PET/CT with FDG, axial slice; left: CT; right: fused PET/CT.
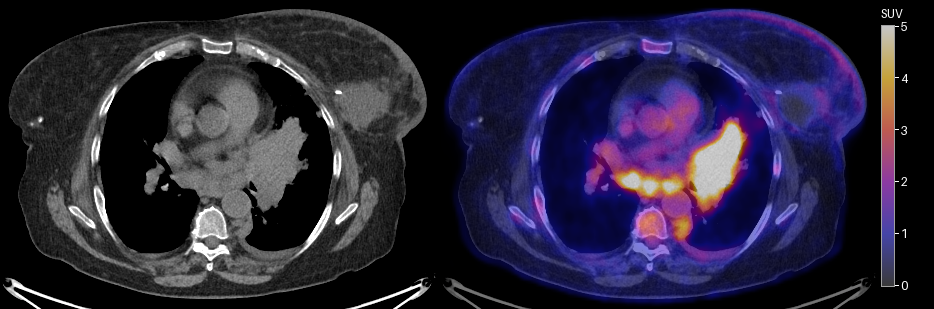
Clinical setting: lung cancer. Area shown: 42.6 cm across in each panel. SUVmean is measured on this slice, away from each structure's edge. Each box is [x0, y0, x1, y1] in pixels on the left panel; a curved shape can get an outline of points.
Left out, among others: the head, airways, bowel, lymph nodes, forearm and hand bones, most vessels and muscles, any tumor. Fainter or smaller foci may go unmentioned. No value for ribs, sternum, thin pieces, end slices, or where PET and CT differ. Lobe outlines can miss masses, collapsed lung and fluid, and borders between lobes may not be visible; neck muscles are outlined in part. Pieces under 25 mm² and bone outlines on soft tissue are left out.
Chest.
Left lower lobe, [241, 183, 328, 255], SUVmean about 0.8. Right lower lobe, [101, 156, 198, 252], SUVmean about 0.6. The right middle lobe is at [101, 87, 174, 169], SUVmean about 0.6. The left upper lobe is at [252, 62, 332, 189], SUVmean about 0.9. Right upper lobe [108, 56, 201, 115]: SUVmean about 0.4. Right atrium [170, 90, 195, 126]: SUVmean about 1.1. Aorta [198, 106, 228, 135] and [222, 190, 251, 217]: SUVmean about 2.2. The junction of the right ventricular outflow tract and the main pulmonary artery is at [209, 78, 256, 141], SUVmean about 1.5. Pulmonary artery: [265, 187, 276, 199]. Left deep back muscles, [216, 257, 249, 273], SUVmean about 0.8. Right deep back muscles, [173, 255, 205, 272], SUVmean about 0.9. Left scapula at [336, 204, 356, 222]. Right scapula at [70, 206, 94, 227]. Sternum: [201, 39, 233, 53]. Vertebrae (parts of two levels) [195, 207, 226, 238] and [194, 245, 228, 259] and [207, 262, 212, 269]: SUVmean about 2.7. Right ribs: [135, 56, 157, 72] and [99, 90, 114, 117] and [92, 138, 98, 166] and [94, 189, 115, 240]. Left ribs at [279, 64, 306, 84] and [323, 109, 334, 128] and [333, 153, 340, 178] and outline 328,207 330,209 327,219 319,233 302,252 295,256 304,246.
An area of increased uptake lies in the chest, left of the midline, next to the left upper lobe and the left lower lobe, covering [252, 123, 301, 201]; peak over SUV 5, where the scale ends. An area of increased uptake lies in the chest, near the midline, next to the right lower lobe and the aorta, covering [180, 172, 240, 194]; peak over SUV 5, where the scale ends.